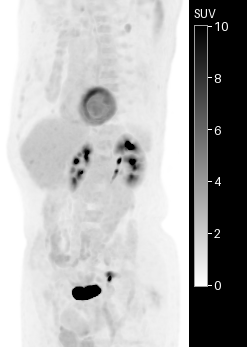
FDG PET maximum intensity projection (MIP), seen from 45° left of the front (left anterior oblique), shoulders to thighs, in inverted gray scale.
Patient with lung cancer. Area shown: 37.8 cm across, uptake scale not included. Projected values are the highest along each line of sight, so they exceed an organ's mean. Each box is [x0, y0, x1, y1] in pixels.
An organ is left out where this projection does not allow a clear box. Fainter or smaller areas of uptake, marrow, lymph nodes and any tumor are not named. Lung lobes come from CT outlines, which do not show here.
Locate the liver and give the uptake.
At [17, 117, 92, 190]; projected value about SUV 2.0.
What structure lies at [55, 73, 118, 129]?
Heart, peak SUV 8.5 in this picture.
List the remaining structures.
Urinary bladder: [68, 280, 104, 302]; peak above SUV 10, the top of the scale
Right kidney: [60, 142, 95, 194]; peak above SUV 10, the top of the scale
Left kidney: [108, 133, 146, 192]; peak above SUV 10, the top of the scale
Focal uptake in the left lung field, in or next to the left upper lobe, at [125, 24, 131, 31]: peak SUV 3.0 in this picture. A focus of increased uptake lies in the left arm or shoulder, at [155, 0, 163, 20]; peak SUV 2.9 in this picture.
Further increased uptake at [104, 270, 115, 278] and [106, 275, 112, 282] (highest among them: peak above SUV 10, the top of the scale) lies outside the named organs, though on this projection it may overlap them.